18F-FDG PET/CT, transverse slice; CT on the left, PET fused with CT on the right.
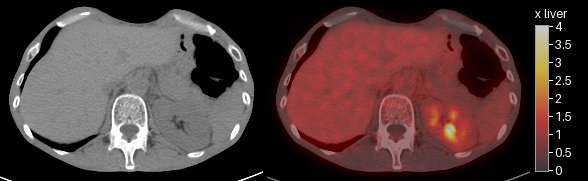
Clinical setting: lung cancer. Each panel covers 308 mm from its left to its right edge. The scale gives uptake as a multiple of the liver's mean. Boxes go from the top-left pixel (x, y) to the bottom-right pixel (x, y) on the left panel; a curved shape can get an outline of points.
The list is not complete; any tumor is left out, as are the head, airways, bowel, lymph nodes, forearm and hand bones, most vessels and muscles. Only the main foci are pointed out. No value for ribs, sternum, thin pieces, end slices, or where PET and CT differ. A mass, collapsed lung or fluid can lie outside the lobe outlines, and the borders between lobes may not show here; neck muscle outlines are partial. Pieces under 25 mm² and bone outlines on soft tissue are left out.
Level of the lung bases and upper abdomen.
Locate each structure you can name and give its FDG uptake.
[{"structure": "left adrenal gland", "location": "(156, 89) to (162, 96)"}, {"structure": "left kidney", "location": "(156, 98) to (194, 134)", "uptake": "mean uptake 1.4 times the liver's"}, {"structure": "liver", "location": "(21, 23) to (180, 142)", "uptake": "here 1.0 times the whole liver's mean"}, {"structure": "right lower lobe", "location": "outline (54, 28) (56, 28) (56, 32) (46, 50) (30, 67) (25, 77) (31, 62) (42, 49) (45, 36) and (47, 137) to (91, 150)"}, {"structure": "pancreas", "location": "(162, 74) to (201, 100)", "uptake": "mean uptake 0.7 times the liver's"}, {"structure": "spleen", "location": "(206, 89) to (240, 139)", "uptake": "mean uptake 0.8 times the liver's"}, {"structure": "stomach", "location": "(172, 37) to (194, 74)", "uptake": "mean uptake 0.9 times the liver's"}, {"structure": "aorta", "location": "(126, 74) to (148, 93)", "uptake": "mean uptake 0.9 times the liver's"}, {"structure": "inferior vena cava", "location": "(107, 82) to (116, 88)"}, {"structure": "left deep back muscles", "location": "(135, 144) to (181, 170)", "uptake": "mean uptake 0.4 times the liver's"}, {"structure": "right deep back muscles", "location": "(75, 145) to (123, 169)", "uptake": "mean uptake 0.4 times the liver's"}, {"structure": "vertebrae (parts of two levels)", "location": "(108, 94) to (148, 150) and (116, 139) to (139, 168)", "uptake": "mean uptake 0.8 times the liver's"}, {"structure": "right ribs", "location": "(28, 50) to (36, 58) and (17, 75) to (22, 85) and (14, 97) to (18, 107) and (24, 124) to (31, 136) and (55, 150) to (70, 156)"}, {"structure": "left ribs", "location": "(240, 71) to (245, 80) and (243, 93) to (249, 103) and (231, 125) to (238, 138) and (188, 152) to (203, 156)"}]
On PET there is increased uptake at (177, 122) to (188, 140) and (184, 113) to (187, 118), in or next to the left kidney (highest among them: peak above 4 times the liver's mean, the top of the scale).